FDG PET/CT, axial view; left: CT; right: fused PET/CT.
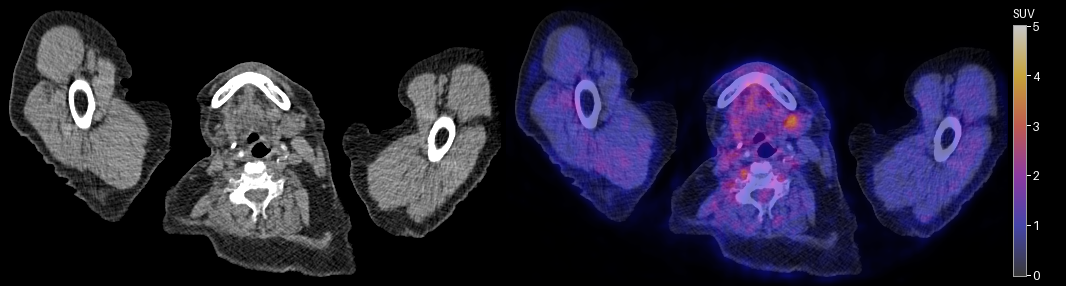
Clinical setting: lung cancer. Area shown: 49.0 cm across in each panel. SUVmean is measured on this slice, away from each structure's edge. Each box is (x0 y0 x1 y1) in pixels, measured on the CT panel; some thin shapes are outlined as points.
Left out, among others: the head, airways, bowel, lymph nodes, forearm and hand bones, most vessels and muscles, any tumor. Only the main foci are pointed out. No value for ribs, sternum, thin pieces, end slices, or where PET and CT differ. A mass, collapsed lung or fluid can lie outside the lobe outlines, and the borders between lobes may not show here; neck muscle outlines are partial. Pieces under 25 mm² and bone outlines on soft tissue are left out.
Level of the middle cervical spine.
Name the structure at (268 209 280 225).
Left deep back muscles (part).
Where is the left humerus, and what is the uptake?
At (428 116 454 162); SUVmean 0.7.
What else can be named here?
Right humerus: (69 79 94 129); SUVmean 0.8
Cervical vertebrae (parts of two levels): (244 162 264 173) and outline 265,173 272,182 282,180 283,186 281,192 268,201 264,209 266,218 259,212 252,221 253,210 245,202 233,202 231,192 226,189 231,186 231,179 239,180 243,174 257,179; SUVmean 1.3